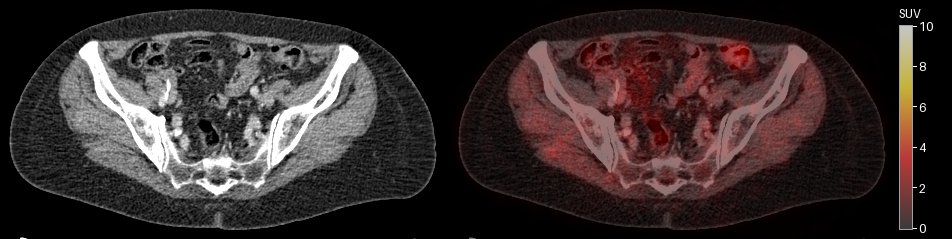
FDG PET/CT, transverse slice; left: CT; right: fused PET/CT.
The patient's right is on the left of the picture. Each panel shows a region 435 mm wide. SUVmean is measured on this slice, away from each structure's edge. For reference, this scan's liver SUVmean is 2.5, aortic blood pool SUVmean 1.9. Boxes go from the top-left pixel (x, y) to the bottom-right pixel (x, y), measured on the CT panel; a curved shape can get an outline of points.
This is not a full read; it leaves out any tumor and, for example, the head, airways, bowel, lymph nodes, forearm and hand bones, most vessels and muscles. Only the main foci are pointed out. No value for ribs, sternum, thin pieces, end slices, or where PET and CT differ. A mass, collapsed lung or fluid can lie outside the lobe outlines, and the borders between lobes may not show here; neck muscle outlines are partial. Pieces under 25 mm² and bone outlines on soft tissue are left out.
Pelvic level.
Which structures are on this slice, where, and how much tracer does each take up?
[{"structure": "left iliac artery", "location": "(250, 87) to (258, 97)"}, {"structure": "right iliac artery", "location": "(159, 81) to (169, 106)"}, {"structure": "left iliac vein", "location": "(259, 93) to (274, 106)"}, {"structure": "right iliac vein", "location": "(168, 93) to (175, 103)"}, {"structure": "left paraspinal muscles", "location": "(233, 187) to (246, 195)"}, {"structure": "right paraspinal muscles", "location": "(188, 185) to (206, 194)"}, {"structure": "left gluteus maximus", "location": "outline (332, 142) (348, 145) (340, 157) (313, 166) (271, 191) (264, 188) (265, 181) (299, 153)", "uptake": "mean SUV 1.0"}, {"structure": "right gluteus maximus", "location": "outline (88, 138) (118, 145) (152, 165) (166, 176) (174, 187) (174, 194) (164, 194) (91, 158) (81, 143)", "uptake": "mean SUV 1.6"}, {"structure": "left gluteus medius", "location": "(305, 72) to (374, 141)", "uptake": "mean SUV 1.4"}, {"structure": "right gluteus medius", "location": "outline (68, 79) (74, 82) (81, 97) (91, 107) (126, 128) (134, 144) (130, 146) (103, 134) (85, 134) (71, 127) (61, 98) (62, 84)", "uptake": "mean SUV 1.5"}, {"structure": "left gluteus minimus", "location": "outline (352, 64) (357, 72) (348, 97) (332, 111) (319, 115) (322, 108) (338, 94) (342, 75)", "uptake": "mean SUV 0.9"}, {"structure": "right gluteus minimus", "location": "outline (79, 64) (86, 67) (95, 92) (115, 115) (102, 111) (85, 97) (79, 81)", "uptake": "mean SUV 1.0"}, {"structure": "left iliopsoas muscle", "location": "outline (333, 56) (337, 60) (331, 74) (320, 91) (306, 103) (287, 106) (268, 91) (276, 81) (287, 81) (297, 87) (321, 72)", "uptake": "mean SUV 0.9"}, {"structure": "right iliopsoas muscle", "location": "(107, 68) to (161, 106)", "uptake": "mean SUV 0.9"}, {"structure": "left iliac bone", "location": "outline (341, 45) (351, 47) (357, 53) (357, 60) (344, 70) (337, 94) (312, 116) (291, 151) (272, 164) (273, 136) (279, 118) (288, 108) (306, 104) (321, 91) (332, 74)", "uptake": "mean SUV 1.0"}, {"structure": "right iliac bone", "location": "outline (91, 41) (97, 42) (98, 57) (115, 91) (131, 104) (146, 108) (158, 119) (158, 135) (163, 148) (160, 168) (136, 143) (124, 118) (96, 92) (93, 73) (79, 54) (79, 50)", "uptake": "mean SUV 1.2"}, {"structure": "sacrum", "location": "outline (273, 121) (269, 169) (263, 175) (263, 183) (258, 186) (235, 183) (220, 194) (208, 191) (195, 181) (176, 188) (172, 176) (164, 171) (161, 122) (178, 160) (184, 164) (195, 164) (205, 158) (231, 158) (243, 164) (256, 157) (264, 136) (270, 134)", "uptake": "mean SUV 1.2"}]